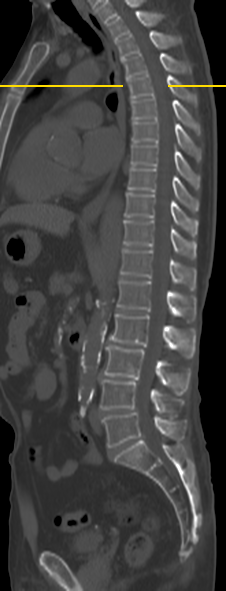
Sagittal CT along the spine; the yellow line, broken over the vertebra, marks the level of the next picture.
The line crosses the T5 vertebral body.
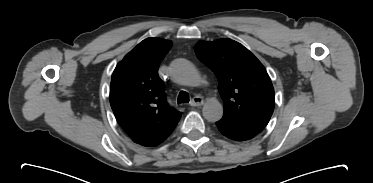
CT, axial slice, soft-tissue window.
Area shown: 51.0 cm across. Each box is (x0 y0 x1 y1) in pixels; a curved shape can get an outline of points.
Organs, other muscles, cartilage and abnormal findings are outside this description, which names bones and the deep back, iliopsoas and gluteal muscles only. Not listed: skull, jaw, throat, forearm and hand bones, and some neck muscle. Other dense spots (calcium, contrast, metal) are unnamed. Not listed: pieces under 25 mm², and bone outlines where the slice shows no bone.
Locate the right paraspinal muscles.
At (169 145 192 159).
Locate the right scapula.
Outline 105,134 112,146 129,160 130,164 125,162 115,153 108,151 103,146 102,138.
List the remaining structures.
Left scapula: outline 295,116 302,117 302,122 289,131 278,148 268,153 282,141
Right humerus: (42 65 59 82)
Left rib 4: (275 92 281 105)
Right rib 4: (102 84 108 97)
Left rib 2: (231 35 249 49)
Right rib 2: (139 32 151 41)
Left humerus: (311 42 328 59)
Left rib 5: (265 118 276 137)
Right rib 5: (108 111 117 133)
Right rib 3: (107 60 115 74)
Left paraspinal muscles: (199 143 222 156)
T5: (182 111 204 132) and (181 138 209 151)
Sternum: (178 26 199 37)
Left rib 3: (267 67 276 80)